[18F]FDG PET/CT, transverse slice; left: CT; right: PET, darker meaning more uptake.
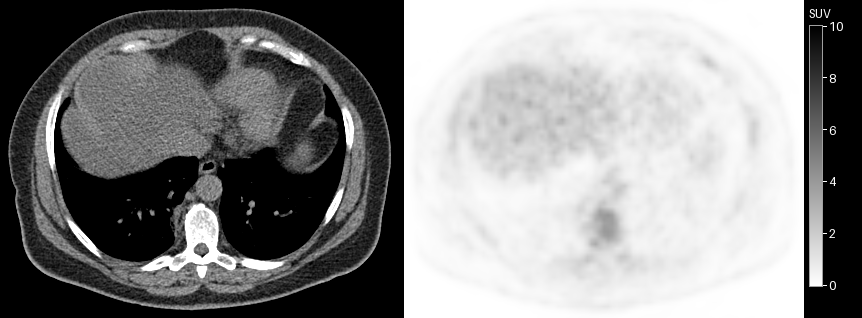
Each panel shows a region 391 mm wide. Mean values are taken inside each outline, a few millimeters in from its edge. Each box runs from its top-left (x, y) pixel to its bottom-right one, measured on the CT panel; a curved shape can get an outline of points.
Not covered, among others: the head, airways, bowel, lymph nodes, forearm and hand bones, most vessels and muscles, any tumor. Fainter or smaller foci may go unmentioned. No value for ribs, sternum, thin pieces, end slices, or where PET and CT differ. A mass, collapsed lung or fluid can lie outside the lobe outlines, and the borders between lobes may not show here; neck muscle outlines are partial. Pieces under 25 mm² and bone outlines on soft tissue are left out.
Level of the lung bases and upper abdomen.
On this slice:
Liver: (61, 56) to (202, 175); SUVmean about 2.0
Left lower lobe: (218, 114) to (345, 260); SUVmean about 0.6
Right lower lobe: (55, 102) to (197, 261); SUVmean about 0.5
Left upper lobe: (325, 87) to (339, 116)
Spleen: (298, 148) to (307, 158)
Myocardium: (227, 84) to (290, 150); SUVmean about 1.2
Right ventricle: (202, 69) to (267, 117); SUVmean about 1.3
Aorta: (195, 174) to (222, 201); SUVmean about 1.6
Inferior vena cava: (172, 128) to (210, 156); SUVmean about 1.6
Left deep back muscles: (208, 265) to (251, 284); SUVmean about 0.8
Right deep back muscles: (143, 265) to (196, 286); SUVmean about 0.9
Vertebrae (parts of two levels): (169, 205) to (234, 270) and (197, 265) to (207, 277); SUVmean about 2.9
Right ribs: (46, 97) to (59, 172) and (69, 222) to (100, 257) and (144, 255) to (171, 269)
Left ribs: (294, 54) to (310, 64) and (343, 108) to (353, 149) and (325, 190) to (342, 224) and (234, 257) to (280, 269)